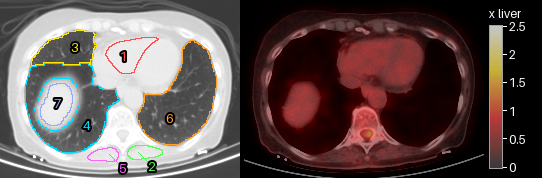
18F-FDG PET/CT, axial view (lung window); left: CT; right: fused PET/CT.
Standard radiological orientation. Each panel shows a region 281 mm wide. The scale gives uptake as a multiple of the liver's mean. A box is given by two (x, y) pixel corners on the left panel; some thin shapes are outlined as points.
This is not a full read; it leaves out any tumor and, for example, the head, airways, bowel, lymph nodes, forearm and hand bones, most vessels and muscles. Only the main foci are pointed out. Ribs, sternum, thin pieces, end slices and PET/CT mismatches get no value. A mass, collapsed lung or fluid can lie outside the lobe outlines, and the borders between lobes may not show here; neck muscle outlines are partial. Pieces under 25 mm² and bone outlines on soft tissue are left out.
Lower chest and upper abdomen.
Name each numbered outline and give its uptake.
1: right ventricle, mean uptake 0.7 times the liver's
2: left deep back muscles, mean uptake 0.4 times the liver's
3: right middle lobe, mean uptake 0.1 times the liver's
4: right lower lobe, mean uptake 0.2 times the liver's
5: right deep back muscles, mean uptake 0.4 times the liver's
6: left lower lobe, mean uptake 0.1 times the liver's
7: liver
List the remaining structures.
Myocardium: outline (159, 39) (169, 39) (176, 44) (180, 53) (179, 61) (173, 75) (165, 84) (149, 87) (138, 80) (135, 70) (145, 51)
Right atrium: (93, 55)-(118, 77)
Left ventricle: (146, 43)-(174, 79); mean uptake 0.6 times the liver's
Aorta: (125, 89)-(142, 107); mean uptake 0.6 times the liver's
Inferior vena cava: (97, 75)-(116, 88)
Vertebrae (parts of two levels): (108, 107)-(138, 141) and (114, 141)-(132, 152)
Right ribs: (48, 31)-(60, 38) and (28, 47)-(37, 57) and (22, 71)-(26, 84) and (22, 106)-(27, 122) and (92, 130)-(107, 148) and (45, 147)-(70, 159)
Left ribs: (181, 30)-(192, 37) and (202, 40)-(211, 49) and (214, 63)-(220, 76) and (214, 95)-(218, 111) and (136, 127)-(154, 144) and (179, 134)-(200, 149)